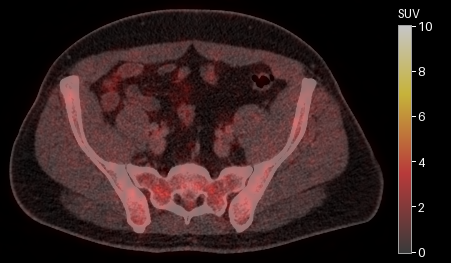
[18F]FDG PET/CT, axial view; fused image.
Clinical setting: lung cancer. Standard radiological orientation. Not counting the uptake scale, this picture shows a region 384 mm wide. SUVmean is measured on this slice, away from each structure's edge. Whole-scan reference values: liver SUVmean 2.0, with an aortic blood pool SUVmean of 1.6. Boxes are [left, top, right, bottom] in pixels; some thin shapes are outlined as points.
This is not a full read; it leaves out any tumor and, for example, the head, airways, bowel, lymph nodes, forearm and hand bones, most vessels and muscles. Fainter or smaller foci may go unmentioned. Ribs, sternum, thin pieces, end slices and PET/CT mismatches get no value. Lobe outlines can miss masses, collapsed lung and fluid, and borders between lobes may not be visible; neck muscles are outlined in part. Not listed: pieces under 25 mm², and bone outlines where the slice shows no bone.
Pelvic level.
Left iliac artery: [226, 124, 233, 132]. Right iliac artery: [149, 122, 158, 131]. Left iliac vein: [217, 133, 233, 154]. Right iliac vein at [148, 133, 164, 151]. Left deep back muscles [194, 216, 225, 234]: SUVmean 0.6. The right deep back muscles are at [152, 213, 182, 232], SUVmean 0.8. The left gluteus maximus is at [257, 190, 324, 228], SUVmean 0.6. Right gluteus maximus, [58, 193, 122, 228], SUVmean 0.6. Left gluteus medius, outline 326,102 333,102 338,108 344,136 344,160 338,171 291,192 275,203 263,204 263,196 272,181 316,138, SUVmean 0.8. The right gluteus medius is at outline 43,110 51,110 56,115 71,151 116,193 119,199 116,208 103,206 68,188 43,169 35,154 35,132, SUVmean 0.8. Left gluteus minimus, outline 314,90 318,90 324,98 315,135 302,151 289,160 305,134, SUVmean 1.3. Right gluteus minimus: outline 58,98 61,98 64,104 68,126 76,142 77,151 68,143 60,127. Left iliopsoas [232, 81, 302, 160]: SUVmean 1.0. The right iliopsoas is at [82, 93, 148, 161], SUVmean 1.0. Left ilium, outline 303,78 315,81 304,134 271,175 254,205 250,224 237,231 229,218 229,205 248,184 251,168 278,152 288,138 302,100, SUVmean 1.9. Right ilium, outline 72,75 79,81 77,94 85,137 109,161 128,165 125,170 128,178 147,201 150,221 142,232 135,232 128,223 122,199 75,138 60,89 60,81, SUVmean 1.9. Sacrum [128, 164, 250, 223]: SUVmean 2.2.